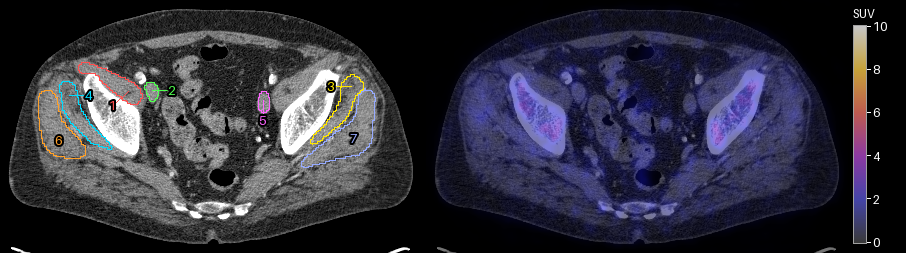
PET/CT with FDG, axial view; CT on the left, PET fused with CT on the right.
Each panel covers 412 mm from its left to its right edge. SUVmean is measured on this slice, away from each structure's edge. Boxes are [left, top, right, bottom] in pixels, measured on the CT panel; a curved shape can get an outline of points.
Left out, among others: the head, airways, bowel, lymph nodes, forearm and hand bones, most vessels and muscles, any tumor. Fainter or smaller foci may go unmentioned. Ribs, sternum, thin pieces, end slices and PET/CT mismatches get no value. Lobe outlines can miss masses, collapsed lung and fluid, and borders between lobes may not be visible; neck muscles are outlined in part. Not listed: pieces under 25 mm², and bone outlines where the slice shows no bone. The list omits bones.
The slice passes through the pelvis.
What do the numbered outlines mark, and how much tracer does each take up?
1: right iliopsoas muscle, mean SUV 0.9
2: right external iliac vein
3: left gluteus minimus, mean SUV 0.9
4: right gluteus minimus, mean SUV 1.1
5: left external iliac vein
6: right gluteus medius, mean SUV 1.0
7: left gluteus medius, mean SUV 0.9
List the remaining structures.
Left external iliac artery: [269, 74, 277, 83]
Right external iliac artery: [135, 71, 145, 83]
Left gluteus maximus: [256, 156, 368, 218]; mean SUV 0.7
Right gluteus maximus: outline 46,153 73,164 111,171 149,188 168,205 172,220 158,221 62,184 49,175 42,164 42,156; mean SUV 0.7
Left iliopsoas muscle: outline 324,56 334,57 335,63 316,73 311,83 285,106 278,107 273,103 272,91 279,81; mean SUV 0.9